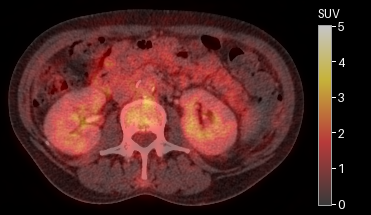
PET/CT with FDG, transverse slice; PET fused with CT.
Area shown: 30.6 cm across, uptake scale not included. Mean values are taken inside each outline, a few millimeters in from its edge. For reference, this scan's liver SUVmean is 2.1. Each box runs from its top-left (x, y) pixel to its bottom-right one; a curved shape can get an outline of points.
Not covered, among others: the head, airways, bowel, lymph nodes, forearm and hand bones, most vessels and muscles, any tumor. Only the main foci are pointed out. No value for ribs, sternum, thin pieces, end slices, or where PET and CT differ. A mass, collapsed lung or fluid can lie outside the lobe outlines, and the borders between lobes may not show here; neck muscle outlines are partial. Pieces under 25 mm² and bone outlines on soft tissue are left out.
The slice passes through the abdomen.
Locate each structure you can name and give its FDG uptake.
Left kidney (181, 88) to (237, 153): SUVmean 1.9, similar to the liver. Right kidney (44, 86) to (105, 153): SUVmean 1.8, similar to the liver. Spleen at (243, 106) to (262, 138). The aorta is at (136, 80) to (154, 96), SUVmean 1.9, similar to the liver. Inferior vena cava (113, 83) to (132, 101): SUVmean 1.4, below the liver. The left deep back muscles are at (150, 154) to (206, 192), SUVmean 0.6. Right deep back muscles (81, 157) to (140, 190): SUVmean 0.6. Left psoas, (167, 108) to (185, 141), SUVmean 0.7. Right psoas, (101, 113) to (117, 145), SUVmean 0.7. The vertebra is at outline (139, 99) (151, 100) (163, 108) (166, 121) (161, 135) (167, 142) (188, 150) (170, 149) (159, 155) (152, 147) (146, 154) (146, 178) (142, 178) (142, 156) (138, 150) (129, 155) (101, 153) (121, 144) (124, 139) (122, 108), SUVmean 2.3.